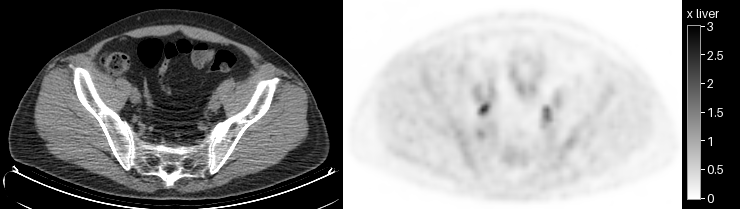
18F-FDG PET/CT, axial slice; CT on the left, PET in inverted gray scale on the right.
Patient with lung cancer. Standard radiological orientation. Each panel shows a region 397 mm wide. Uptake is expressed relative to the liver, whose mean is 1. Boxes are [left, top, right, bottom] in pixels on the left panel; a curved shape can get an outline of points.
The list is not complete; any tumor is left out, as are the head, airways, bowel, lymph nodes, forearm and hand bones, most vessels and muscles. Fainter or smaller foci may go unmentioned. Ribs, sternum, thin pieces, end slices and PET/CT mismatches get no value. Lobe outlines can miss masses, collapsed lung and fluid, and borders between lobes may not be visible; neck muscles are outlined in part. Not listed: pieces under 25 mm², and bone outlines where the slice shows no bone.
Pelvic level.
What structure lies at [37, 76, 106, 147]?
Right gluteus medius, mean uptake 0.4 times the liver's.
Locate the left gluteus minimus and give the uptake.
Outline 280,86 293,90 282,110 267,123 251,129 251,125 269,108; mean uptake 0.3 times the liver's.
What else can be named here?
Right gluteus minimus: outline 60,71 68,74 74,93 95,119 96,126 81,118 68,106 59,85; mean uptake 0.5 times the liver's
Left gluteus medius: [234, 91, 304, 155]; mean uptake 0.3 times the liver's
Left iliopsoas: [216, 66, 273, 116]; mean uptake 0.3 times the liver's
Left ilium: outline 275,78 278,80 266,111 243,131 222,165 211,173 211,149 220,125 246,108 260,83; mean uptake 0.6 times the liver's
Right gluteus maximus: outline 45,134 64,136 96,150 121,167 136,185 126,185 61,157 49,147; mean uptake 0.4 times the liver's
Right ilium: outline 73,68 80,68 88,74 100,100 125,125 131,148 128,169 118,161 99,121 79,99; mean uptake 0.7 times the liver's
Left iliac artery: [209, 90, 218, 99]
Right iliopsoas: outline 77,58 87,59 113,80 127,82 129,93 117,110 106,105 87,72 76,64; mean uptake 0.4 times the liver's
Left deep back muscles: [179, 180, 197, 190]
Right iliac artery: [129, 85, 138, 96]
Right deep back muscles: [140, 175, 163, 188]; mean uptake 0.3 times the liver's
Left iliac vein: [208, 99, 219, 111]
Left gluteus maximus: outline 281,146 288,148 281,157 266,166 219,185 210,184 235,161; mean uptake 0.3 times the liver's
Sacrum: [126, 126, 218, 186]; mean uptake 0.5 times the liver's
Right iliac vein: [131, 93, 140, 103]
There is also increased uptake at [138, 106, 143, 111] (peak uptake 2.5 times the liver's mean), outside the named organs.